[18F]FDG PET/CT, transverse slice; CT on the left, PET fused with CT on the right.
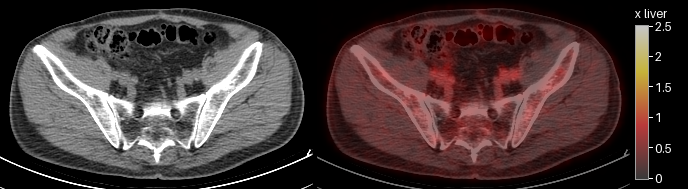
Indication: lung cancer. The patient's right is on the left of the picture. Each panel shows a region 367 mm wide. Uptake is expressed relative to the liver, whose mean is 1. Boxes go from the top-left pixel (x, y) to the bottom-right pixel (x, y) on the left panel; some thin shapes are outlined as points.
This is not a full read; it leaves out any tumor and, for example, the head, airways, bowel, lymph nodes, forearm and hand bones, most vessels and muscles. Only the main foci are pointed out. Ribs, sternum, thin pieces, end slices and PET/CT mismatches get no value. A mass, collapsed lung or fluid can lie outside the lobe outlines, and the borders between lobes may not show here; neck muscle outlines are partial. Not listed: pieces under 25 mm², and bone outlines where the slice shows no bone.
The slice passes through the pelvis.
Structures:
- Left iliac artery: (193, 69) to (198, 79)
- Right iliac artery: (112, 71) to (120, 79)
- Left iliac vein: (182, 71) to (194, 84)
- Right iliac vein: (119, 75) to (130, 85)
- Left deep back muscles: (164, 148) to (184, 164); mean uptake 0.3 times the liver's
- Right deep back muscles: (127, 146) to (151, 164); mean uptake 0.3 times the liver's
- Left gluteus maximus: outline (265, 125) (274, 126) (265, 138) (228, 151) (207, 162) (196, 161) (198, 155) (218, 139); mean uptake 0.2 times the liver's
- Right gluteus maximus: (39, 127) to (120, 164); mean uptake 0.3 times the liver's
- Left gluteus medius: (218, 58) to (288, 131); mean uptake 0.3 times the liver's
- Right gluteus medius: (20, 69) to (96, 132); mean uptake 0.3 times the liver's
- Left gluteus minimus: outline (267, 48) (272, 49) (277, 58) (265, 81) (249, 96) (234, 102) (233, 96) (254, 77) (260, 56); mean uptake 0.2 times the liver's
- Right gluteus minimus: outline (33, 58) (38, 60) (60, 87) (80, 102) (82, 108) (59, 98) (42, 83) (32, 67); mean uptake 0.3 times the liver's
- Left iliopsoas: (200, 35) to (255, 85); mean uptake 0.2 times the liver's
- Right iliopsoas: (55, 48) to (111, 89); mean uptake 0.3 times the liver's
- Left ilium: outline (257, 42) (261, 44) (261, 51) (253, 76) (228, 99) (206, 139) (196, 146) (195, 135) (205, 104) (204, 95) (226, 77) (245, 51); mean uptake 0.5 times the liver's
- Right ilium: outline (37, 45) (57, 58) (77, 79) (107, 95) (106, 103) (113, 115) (118, 136) (117, 146) (111, 144) (83, 102) (55, 82) (45, 64) (33, 51); mean uptake 0.5 times the liver's
- Sacrum: (108, 96) to (204, 161); mean uptake 0.4 times the liver's